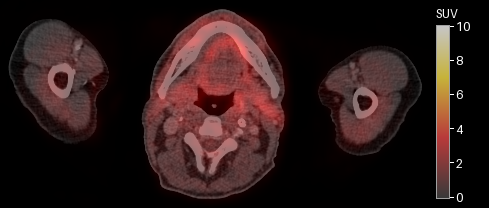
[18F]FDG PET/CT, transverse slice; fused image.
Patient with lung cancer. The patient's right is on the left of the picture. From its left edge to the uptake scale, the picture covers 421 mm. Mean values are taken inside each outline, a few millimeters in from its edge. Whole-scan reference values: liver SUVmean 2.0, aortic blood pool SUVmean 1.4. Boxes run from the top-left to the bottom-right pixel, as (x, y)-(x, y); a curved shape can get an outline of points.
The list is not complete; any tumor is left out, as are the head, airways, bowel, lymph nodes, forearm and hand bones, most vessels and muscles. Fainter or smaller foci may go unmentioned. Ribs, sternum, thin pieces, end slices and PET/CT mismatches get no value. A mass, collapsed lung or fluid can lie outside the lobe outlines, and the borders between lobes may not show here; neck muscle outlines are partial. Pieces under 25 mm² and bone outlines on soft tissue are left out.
Level of the upper cervical spine.
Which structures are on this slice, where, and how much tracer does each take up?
Structures:
Left humerus: (353, 86)-(377, 117); SUVmean 1.0
Right humerus: (48, 63)-(73, 97); SUVmean 1.2
Cervical vertebrae (parts of two levels): (202, 116)-(221, 135) and (199, 127)-(203, 134) and (235, 128)-(241, 135) and outline (188, 136) (194, 136) (201, 149) (207, 153) (215, 152) (227, 139) (232, 139) (237, 146) (218, 159) (214, 172) (210, 172) (211, 159) (205, 152) (201, 158) (203, 171) (199, 171) (195, 152) (185, 141)
Focal uptake at the level of the upper neck, over 4 cm in front of the spine, at (207, 36)-(246, 61): peak SUV 4.1 in this picture. Focal uptake at the level of the upper neck, left of the midline, in front of the spine, at (234, 92)-(245, 111): peak SUV 3.7 in this picture. Focal uptake at the level of the upper neck, far left of the midline, at (254, 95)-(277, 117): peak SUV 3.5 in this picture. Focal uptake at the level of the upper neck, near the midline, in front of the spine, at (199, 77)-(220, 92): peak SUV 3.1 in this picture. A focus of increased uptake lies at the level of the upper neck, left of the midline, in front of the spine, at (245, 72)-(249, 82); peak SUV 2.9 in this picture.